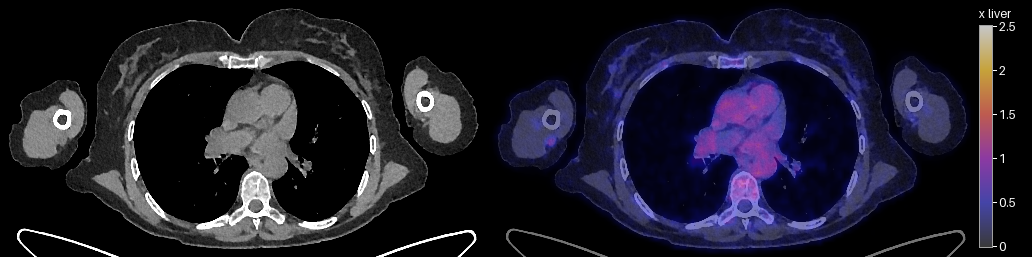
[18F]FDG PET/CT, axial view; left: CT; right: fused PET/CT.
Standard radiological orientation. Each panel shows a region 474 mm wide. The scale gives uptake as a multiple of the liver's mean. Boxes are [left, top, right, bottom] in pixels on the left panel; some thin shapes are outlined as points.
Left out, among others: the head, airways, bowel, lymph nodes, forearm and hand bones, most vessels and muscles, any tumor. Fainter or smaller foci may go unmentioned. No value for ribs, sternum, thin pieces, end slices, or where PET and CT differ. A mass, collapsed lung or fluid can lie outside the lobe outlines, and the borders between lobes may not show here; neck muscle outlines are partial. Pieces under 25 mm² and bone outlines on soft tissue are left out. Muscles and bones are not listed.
Chest.
Structures:
Left lower lobe: [273, 145, 369, 221]; mean uptake 0.2 times the liver's
Right lower lobe: [138, 150, 248, 223]; mean uptake 0.1 times the liver's
Right middle lobe: [152, 116, 220, 152]; mean uptake 0.1 times the liver's
Left upper lobe: [266, 61, 369, 157]; mean uptake 0.1 times the liver's
Right upper lobe: [134, 64, 252, 163]; mean uptake 0.1 times the liver's
Left atrium: [252, 133, 279, 150]
Aorta: [230, 93, 260, 121] and [264, 155, 288, 178]; mean uptake 0.9 times the liver's
Main pulmonary artery: [262, 85, 290, 115]; mean uptake 0.8 times the liver's
Pulmonary artery: [212, 134, 245, 152]